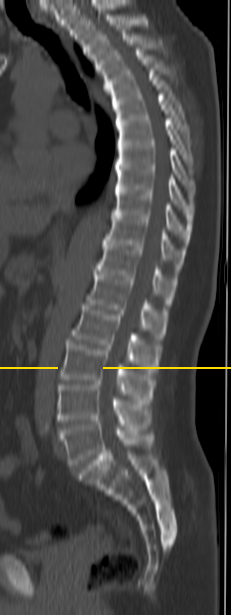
Sagittal CT along the spine; the yellow line, broken over the vertebra, marks the level of the next picture.
Level: L3.
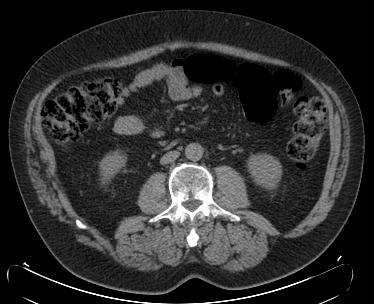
Axial CT, soft-tissue window.
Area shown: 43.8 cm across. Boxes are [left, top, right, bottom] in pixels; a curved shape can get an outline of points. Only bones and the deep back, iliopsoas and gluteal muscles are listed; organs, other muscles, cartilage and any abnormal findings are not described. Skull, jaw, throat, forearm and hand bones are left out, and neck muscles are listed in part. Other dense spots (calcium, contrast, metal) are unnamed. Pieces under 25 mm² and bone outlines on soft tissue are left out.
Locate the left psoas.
At [216, 168, 246, 208].
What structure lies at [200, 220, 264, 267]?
Left deep back muscles.
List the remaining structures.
Right 12th rib: [77, 221, 85, 228]
Right psoas: [141, 175, 165, 212]
Part of L2: [187, 230, 197, 245]
L3 vertebra: [150, 165, 238, 222]
Right deep back muscles: [120, 224, 184, 267]